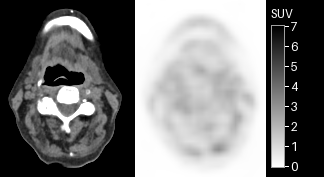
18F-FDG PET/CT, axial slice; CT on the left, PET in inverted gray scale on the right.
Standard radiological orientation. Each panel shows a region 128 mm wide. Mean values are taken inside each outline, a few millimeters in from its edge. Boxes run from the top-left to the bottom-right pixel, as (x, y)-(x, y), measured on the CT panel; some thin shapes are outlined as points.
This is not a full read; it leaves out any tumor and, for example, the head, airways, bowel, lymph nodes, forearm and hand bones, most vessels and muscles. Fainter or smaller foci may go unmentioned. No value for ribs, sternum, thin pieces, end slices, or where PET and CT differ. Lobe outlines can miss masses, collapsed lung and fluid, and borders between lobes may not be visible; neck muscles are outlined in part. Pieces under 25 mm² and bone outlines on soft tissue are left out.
Level of the middle cervical spine.
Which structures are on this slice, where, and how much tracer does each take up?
Cervical vertebrae (parts of two levels): (58, 86)-(77, 103) and (38, 98)-(54, 113) and (69, 100)-(93, 117) and (51, 110)-(71, 129)